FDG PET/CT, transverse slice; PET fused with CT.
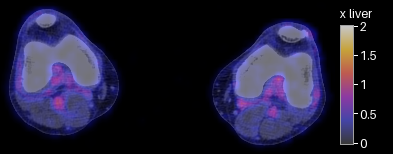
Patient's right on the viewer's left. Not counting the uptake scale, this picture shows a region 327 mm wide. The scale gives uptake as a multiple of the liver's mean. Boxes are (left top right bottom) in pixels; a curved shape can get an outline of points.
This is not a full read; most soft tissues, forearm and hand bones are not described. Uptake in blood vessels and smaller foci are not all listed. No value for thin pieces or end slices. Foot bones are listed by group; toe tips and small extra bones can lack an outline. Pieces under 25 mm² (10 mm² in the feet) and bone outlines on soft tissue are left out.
Knee region.
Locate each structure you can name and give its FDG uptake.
[{"structure": "left femur", "location": "(235 45 313 108)", "uptake": "mean uptake 0.1 times the liver's"}, {"structure": "right femur", "location": "(21 34 99 93)", "uptake": "mean uptake 0.1 times the liver's"}, {"structure": "left patella", "location": "(278 25 307 41)", "uptake": "mean uptake 0.1 times the liver's"}, {"structure": "right patella", "location": "(35 13 55 26)"}]